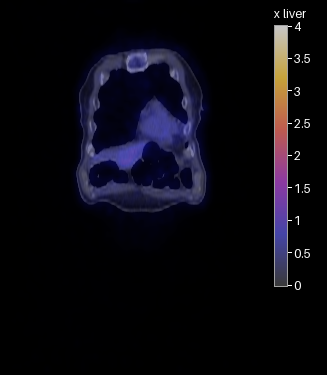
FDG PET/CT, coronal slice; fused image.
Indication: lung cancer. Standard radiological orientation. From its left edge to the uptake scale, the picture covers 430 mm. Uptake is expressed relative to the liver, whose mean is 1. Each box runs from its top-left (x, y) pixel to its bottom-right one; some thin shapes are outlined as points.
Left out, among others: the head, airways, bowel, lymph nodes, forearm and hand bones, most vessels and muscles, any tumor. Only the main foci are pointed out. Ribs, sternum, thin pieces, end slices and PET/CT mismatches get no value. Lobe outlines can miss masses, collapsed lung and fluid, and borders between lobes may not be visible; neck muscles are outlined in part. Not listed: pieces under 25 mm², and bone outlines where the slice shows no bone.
The plane lies in the front part of the trunk.
[{"structure": "liver", "location": "(95, 144) to (145, 171)", "uptake": "here 0.8 times the whole liver's mean"}, {"structure": "right middle lobe", "location": "(93, 106) to (141, 149)", "uptake": "mean uptake 0.1 times the liver's"}, {"structure": "left upper lobe", "location": "(145, 66) to (186, 121)", "uptake": "mean uptake 0.1 times the liver's"}, {"structure": "right upper lobe", "location": "(100, 72) to (151, 108)", "uptake": "mean uptake 0.2 times the liver's"}, {"structure": "right ventricle", "location": "(141, 103) to (176, 143)", "uptake": "mean uptake 0.7 times the liver's"}, {"structure": "sternum", "location": "(127, 53) to (148, 71)"}, {"structure": "right ribs", "location": "(100, 75) to (102, 83) and (90, 122) to (95, 127) and (86, 144) to (89, 152)"}, {"structure": "left ribs", "location": "(172, 72) to (177, 80) and (182, 100) to (186, 108) and (184, 125) to (189, 133) and (190, 147) to (193, 155)"}]